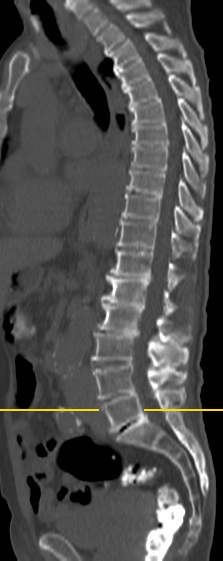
Sagittal CT along the spine; the yellow line, broken over the vertebra, marks the level of the next picture.
The line crosses the L5 vertebral body.
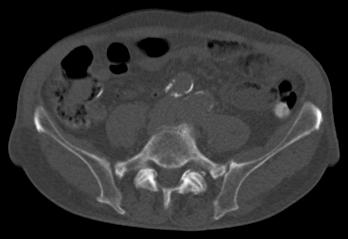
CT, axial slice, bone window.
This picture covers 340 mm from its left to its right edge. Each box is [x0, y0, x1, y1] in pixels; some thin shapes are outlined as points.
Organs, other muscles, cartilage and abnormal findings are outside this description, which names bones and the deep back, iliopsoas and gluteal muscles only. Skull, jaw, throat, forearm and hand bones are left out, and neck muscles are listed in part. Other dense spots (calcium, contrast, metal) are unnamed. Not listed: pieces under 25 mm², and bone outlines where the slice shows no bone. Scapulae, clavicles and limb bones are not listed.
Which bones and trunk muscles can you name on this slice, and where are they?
Structures:
- L5: [123, 124, 215, 168] and outline 183,178 187,178 198,186 198,193 193,191 179,193 178,190 173,190 165,203 163,189 178,188 183,182 and [139, 174, 156, 190]
- Left pelvic bone: outline 305,101 312,101 321,111 318,130 300,137 254,168 239,184 235,198 238,208 214,219 213,201 222,190 223,177 230,170 231,161 255,160 273,149 288,133
- Right pelvic bone: outline 37,104 44,107 56,130 66,140 109,161 113,183 121,192 124,213 119,213 109,203 100,202 99,183 76,154 44,131 37,131 33,120
- Sacrum: [210, 163, 227, 177] and [114, 163, 127, 177]
- Left paraspinal muscles: [176, 197, 209, 225]
- Right paraspinal muscles: [126, 188, 162, 222]
- Left gluteus maximus: [245, 201, 259, 210]
- Left gluteus medius: outline 310,135 315,137 315,150 301,168 267,193 255,199 243,199 242,189 246,181 265,164
- Right gluteus medius: [39, 137, 96, 194]
- Left iliopsoas muscle: [202, 115, 247, 148] and outline 290,120 289,130 272,148 249,159 237,159 239,152 262,143 277,126
- Right psoas muscle: [106, 104, 144, 145]
- Right iliacus muscle: [65, 134, 98, 151]